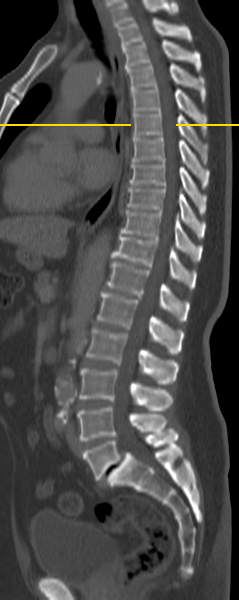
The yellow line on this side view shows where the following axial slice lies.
The line runs through the body of T6.
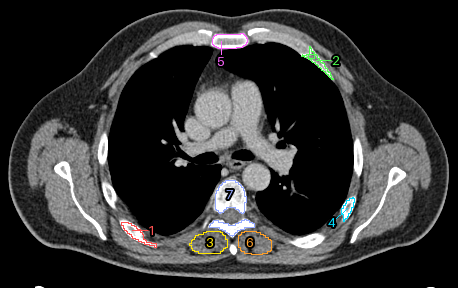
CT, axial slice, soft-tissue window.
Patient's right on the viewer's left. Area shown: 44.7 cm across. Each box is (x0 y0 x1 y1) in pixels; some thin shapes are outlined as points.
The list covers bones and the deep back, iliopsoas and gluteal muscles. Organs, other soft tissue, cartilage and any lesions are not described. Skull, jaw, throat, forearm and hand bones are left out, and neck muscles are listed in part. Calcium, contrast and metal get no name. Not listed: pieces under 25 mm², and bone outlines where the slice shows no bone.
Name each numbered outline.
1: right rib 6
2: left rib 3
3: right paraspinal muscles
4: left rib 5
5: sternum
6: left paraspinal muscles
7: T6
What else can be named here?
Part of T5: (230 245 235 253)
Left rib 4: (354 140 362 176)
Left rib 6: (291 234 322 247)
Right rib 4: (98 135 106 164)
Right rib 5: (103 185 116 208)
Left scapula: outline 394,167 402,170 405,175 388,189 381,207 352,241 354,231 377,209 388,183 389,172
Right scapula: outline 60,162 68,164 73,194 83,211 99,225 104,238 75,203 69,182 56,172 55,166